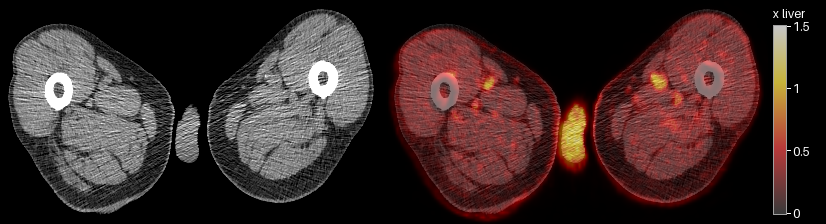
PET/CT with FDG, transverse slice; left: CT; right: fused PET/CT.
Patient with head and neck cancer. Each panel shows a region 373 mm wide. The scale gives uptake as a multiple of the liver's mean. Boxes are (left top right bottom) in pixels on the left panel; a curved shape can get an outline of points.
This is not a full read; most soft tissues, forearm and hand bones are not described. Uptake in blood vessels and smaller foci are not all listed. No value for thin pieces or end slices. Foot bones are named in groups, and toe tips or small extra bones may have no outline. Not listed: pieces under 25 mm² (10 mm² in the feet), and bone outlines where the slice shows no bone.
The slice passes through the thighs.
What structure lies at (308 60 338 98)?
Left femur, mean uptake 0.2 times the liver's.
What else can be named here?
Right femur: (44 72 72 110); mean uptake 0.2 times the liver's